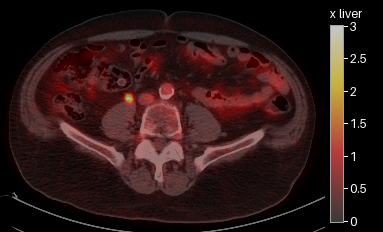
18F-FDG PET/CT, axial view; fused image.
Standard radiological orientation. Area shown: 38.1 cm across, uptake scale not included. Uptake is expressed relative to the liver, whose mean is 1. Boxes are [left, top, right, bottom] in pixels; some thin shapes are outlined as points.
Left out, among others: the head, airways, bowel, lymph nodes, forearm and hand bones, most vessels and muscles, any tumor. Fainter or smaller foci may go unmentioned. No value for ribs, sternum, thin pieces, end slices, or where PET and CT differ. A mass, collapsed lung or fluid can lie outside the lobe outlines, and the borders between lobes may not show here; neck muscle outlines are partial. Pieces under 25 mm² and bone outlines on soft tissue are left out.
Level of the iliac crests.
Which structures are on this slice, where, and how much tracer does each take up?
On this slice:
Aorta: [159, 83, 172, 97]
IVC: [138, 93, 153, 103]
Left paraspinal muscles: [166, 161, 194, 193]; about 0.3 x liver
Right paraspinal muscles: [123, 154, 153, 191]; about 0.3 x liver
Right gluteus medius: [74, 146, 102, 160]
Left psoas muscle: [186, 105, 217, 140]; about 0.3 x liver
Right psoas muscle: [103, 102, 135, 139]; about 0.4 x liver
Left iliac bone: outline 260,130 263,134 254,144 220,157 201,170 197,168 195,159 208,148 233,144; about 0.4 x liver
Right iliac bone: outline 61,123 112,148 122,156 122,161 115,166 99,153 70,138 62,130; about 0.5 x liver
Vertebra: [140, 103, 180, 136] and outline 146,143 158,156 171,146 178,158 169,159 161,164 161,181 155,178 155,164 140,157; about 0.6 x liver
Further areas of uptake in the abdomen or pelvis: [125, 95, 131, 100]; up to 2.9 x liver.